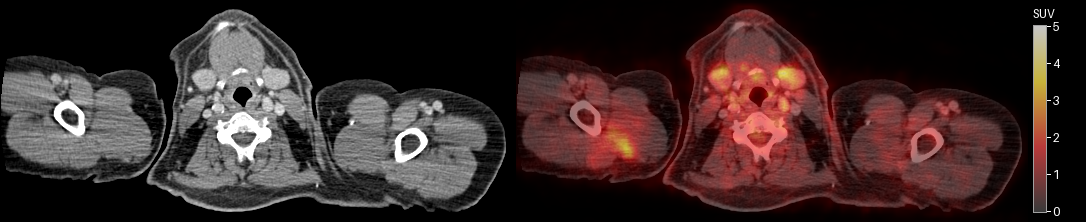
[18F]FDG PET/CT, axial view; left: CT; right: fused PET/CT.
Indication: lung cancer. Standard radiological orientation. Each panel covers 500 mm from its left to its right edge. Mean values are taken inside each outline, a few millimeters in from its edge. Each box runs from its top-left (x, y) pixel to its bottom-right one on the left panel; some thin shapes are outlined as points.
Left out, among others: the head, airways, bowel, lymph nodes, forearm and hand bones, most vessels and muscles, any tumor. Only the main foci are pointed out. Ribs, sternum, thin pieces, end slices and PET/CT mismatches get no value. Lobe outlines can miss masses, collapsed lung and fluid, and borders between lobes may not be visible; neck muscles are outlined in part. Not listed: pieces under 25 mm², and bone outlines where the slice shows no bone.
The slice passes through the middle of the neck.
[{"structure": "left humerus", "location": "(395, 128) to (427, 161)", "uptake": "mean SUV 1.0"}, {"structure": "right humerus", "location": "(54, 100) to (83, 135)", "uptake": "mean SUV 0.9"}, {"structure": "cervical vertebra", "location": "(215, 112) to (270, 160)", "uptake": "mean SUV 1.8"}]